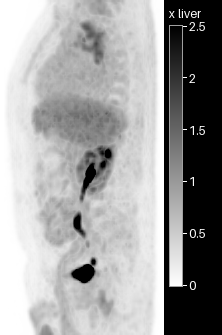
FDG PET maximum intensity projection (MIP), seen from the left side, from the shoulders to the upper thighs; darker means more uptake.
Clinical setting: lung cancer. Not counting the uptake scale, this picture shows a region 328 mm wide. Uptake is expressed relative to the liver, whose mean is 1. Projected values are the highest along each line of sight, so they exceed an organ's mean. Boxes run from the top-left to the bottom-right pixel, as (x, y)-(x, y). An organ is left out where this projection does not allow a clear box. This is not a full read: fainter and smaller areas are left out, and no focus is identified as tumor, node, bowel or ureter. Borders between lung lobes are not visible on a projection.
Liver (32, 88)-(128, 160): projected value about 1.1 x the liver's mean. Urinary bladder, (63, 264)-(96, 283), peak above 2.5 times the liver's mean, the top of the scale. Kidney region (74, 132)-(118, 198): peak above 2.5 times the liver's mean, the top of the scale.
Increased uptake at the level of the chest covers (83, 34)-(103, 63) (peak uptake 1.8 times the liver's mean).
Further increased uptake at (73, 214)-(83, 235) and (90, 259)-(96, 265) (brightest of these: peak above 2.5 times the liver's mean, the top of the scale) lies outside the named organs, though on this projection it may overlap them.